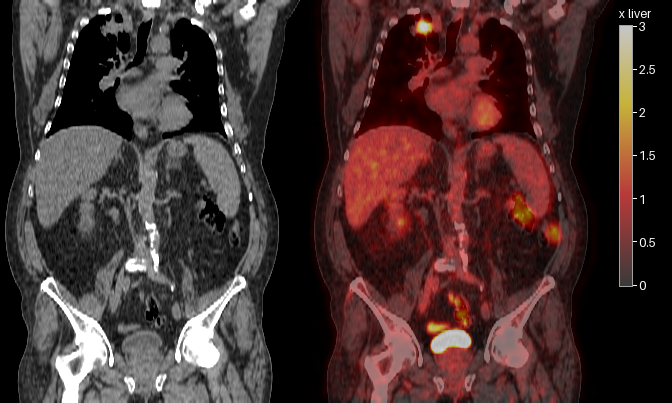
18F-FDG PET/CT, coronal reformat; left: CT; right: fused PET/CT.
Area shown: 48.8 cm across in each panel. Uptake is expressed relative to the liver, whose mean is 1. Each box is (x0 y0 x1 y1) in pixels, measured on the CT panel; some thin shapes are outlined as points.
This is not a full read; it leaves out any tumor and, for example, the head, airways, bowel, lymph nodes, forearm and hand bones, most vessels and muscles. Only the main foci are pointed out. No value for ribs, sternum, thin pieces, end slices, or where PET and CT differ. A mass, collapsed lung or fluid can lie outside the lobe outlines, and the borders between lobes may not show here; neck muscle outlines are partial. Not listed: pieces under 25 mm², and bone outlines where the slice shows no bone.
The plane lies in the middle of the trunk.
Structures:
Left adrenal gland: (166 156 177 180)
Right adrenal gland: (114 150 123 161)
Urinary bladder: (122 331 161 352); peak above 3 times the liver's mean, the top of the scale
Right kidney: (78 187 97 230)
Liver: (35 125 121 227); mean uptake on this slice 1.1 times the whole liver's mean
Left lower lobe: (163 119 226 136)
Right lower lobe: (47 75 131 140); mean uptake 0.3 times the liver's
Right middle lobe: (84 75 101 80)
Left upper lobe: (171 19 219 118); mean uptake 0.3 times the liver's
Right upper lobe: (68 16 128 77) and (116 16 121 21); mean uptake 0.3 times the liver's
Spleen: (184 134 240 215); mean uptake 0.8 times the liver's
Stomach: (166 141 187 158); mean uptake 0.8 times the liver's
Myocardium: (161 97 191 130); mean uptake 1.3 times the liver's
Left atrium: (121 81 158 115); mean uptake 0.8 times the liver's
Aorta: (139 166 158 252) and (151 37 170 52); mean uptake 0.8 times the liver's
Left common iliac artery: (152 253 159 271)
Right iliac artery: (111 291 113 299)
Left iliac vein: (147 266 166 283) and (172 303 180 321)
Right iliac vein: (111 269 127 311); mean uptake 1.0 times the liver's
Inferior vena cava: (125 206 130 224) and (136 244 144 252)
Pulmonary artery: (157 59 173 71) and (114 72 136 77); mean uptake 0.9 times the liver's
Left gluteus medius: (235 291 252 336); mean uptake 0.3 times the liver's
Right gluteus medius: (34 297 55 352); mean uptake 0.4 times the liver's
Left gluteus minimus: (218 297 235 340); mean uptake 0.2 times the liver's
Right gluteus minimus: (54 303 71 352); mean uptake 0.3 times the liver's
Left iliopsoas: (182 272 231 318) and (211 375 218 390); mean uptake 0.3 times the liver's
Right iliopsoas: outline 114,256 117,256 117,261 110,290 103,303 99,318 97,321 93,321 88,315 84,315 83,311 79,311 74,305 66,302 62,296 62,287 76,300 80,300 81,297 88,297 89,294 94,293 99,272 109,265; mean uptake 0.4 times the liver's
Left ilium and acetabulum: outline 235,278 244,278 244,286 241,286 237,293 232,293 221,309 220,315 213,325 212,336 194,336 190,343 184,344 179,353 179,361 177,361 175,358 177,344 187,322 195,319 196,316 201,316 202,312 209,309 221,297 224,297; mean uptake 0.5 times the liver's
Left inferior pubic (ischiopubic) ramus: (155 375 165 390)
Right ilium and acetabulum: outline 46,278 53,278 58,293 65,303 69,303 78,312 82,312 83,316 88,316 89,319 93,319 99,325 102,333 105,334 113,356 112,365 109,365 109,356 100,349 97,343 76,343 76,331 62,306 49,293 40,290 41,284; mean uptake 0.6 times the liver's
Right inferior pubic (ischiopubic) ramus: (125 378 134 393)
Left clavicle: (195 0 209 15); mean uptake 0.4 times the liver's
Left femur: (183 334 218 368); mean uptake 0.3 times the liver's
Right femur: (56 341 106 402); mean uptake 0.5 times the liver's
Left humerus: (240 0 255 18)
Vertebrae (parts of two levels): (147 0 159 2) and (147 3 157 5)
Right ribs: (99 9 109 15) and (81 19 87 24) and (72 31 77 36) and (67 44 72 52) and (64 59 68 68) and (59 78 64 86) and (55 97 60 108) and (45 122 50 133) and (35 150 39 158) and (29 187 31 196)
Left ribs: (191 19 201 27) and (209 34 215 43) and (216 50 221 58) and (218 66 222 74) and (218 84 223 93) and (221 103 226 115) and (224 125 232 136) and (235 144 239 152) and (241 166 245 171) and (249 194 251 199)
There is a focus of increased uptake in the chest, right of the midline, next to the right upper lobe (peak above 3 times the liver's mean, the top of the scale), at (107 19 124 33).
There is increased uptake outside the named organs at (209 212 211 218) (peak uptake 2.1 times the liver's mean). Uptake is also increased at (120 325 132 330) (peak uptake 2.5 times the liver's mean).